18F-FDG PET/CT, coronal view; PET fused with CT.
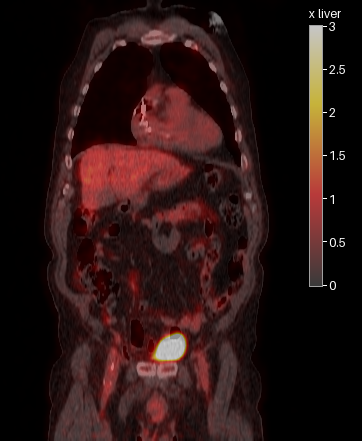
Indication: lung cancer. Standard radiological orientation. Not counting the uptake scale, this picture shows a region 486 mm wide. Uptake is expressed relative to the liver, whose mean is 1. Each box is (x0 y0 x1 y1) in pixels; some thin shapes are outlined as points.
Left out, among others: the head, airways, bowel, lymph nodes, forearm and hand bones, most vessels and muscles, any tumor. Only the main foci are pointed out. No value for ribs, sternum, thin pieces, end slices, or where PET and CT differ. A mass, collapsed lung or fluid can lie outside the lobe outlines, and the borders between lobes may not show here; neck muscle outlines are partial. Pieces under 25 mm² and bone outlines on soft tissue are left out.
The plane lies in the front part of the trunk.
Anatomy and uptake:
- Urinary bladder: (154 341 183 362); peak above 3 times the liver's mean, the top of the scale
- Liver: (81 144 178 209); mean uptake on this slice 0.9 times the whole liver's mean
- Right middle lobe: (72 100 137 155); mean uptake 0.1 times the liver's
- Left upper lobe: outline 164,44 181,44 182,47 195,50 199,56 202,56 210,71 214,72 219,90 224,94 225,102 228,103 228,108 230,109 233,140 239,153 239,162 236,162 236,156 229,149 224,131 219,122 188,90 185,90 184,87 179,87 177,81 171,77 171,72 167,71 161,62 161,50; mean uptake 0.1 times the liver's
- Right upper lobe: (86 44 151 99); mean uptake 0.1 times the liver's
- Stomach: outline 179,166 184,166 188,171 175,187 171,187 170,190 149,190 145,205 141,205 137,212 128,212 127,215 122,215 121,212 118,212 122,197 134,197 138,191 148,191 155,175 158,175 159,172 164,172 165,169 178,169; mean uptake 0.5 times the liver's
- Myocardium: (182 113 222 152); mean uptake 0.5 times the liver's
- Right atrium: (129 97 152 146); mean uptake 0.6 times the liver's
- Left ventricle: (193 122 217 143); mean uptake 0.6 times the liver's
- Right ventricle: (151 94 196 152); mean uptake 0.6 times the liver's
- Left femoral artery: (199 353 208 384)
- Right femoral artery: (104 350 115 387)
- Left femoral vein: (195 366 200 377)
- Right femoral vein: (111 363 118 381)
- Pulmonary artery: (166 88 181 93)
- Left pubic bone: (157 363 176 377); mean uptake 0.6 times the liver's
- Right pubic bone: (137 363 154 377); mean uptake 0.6 times the liver's
- Sternum: (142 28 170 46)
- Right ribs: (114 41 123 49) and (94 63 101 71) and (83 84 88 93) and (74 106 80 115) and (68 128 73 140) and (66 156 71 168) and (64 185 67 193)
- Left ribs: (186 41 196 49) and (209 63 215 71) and (220 81 226 93) and (231 106 235 118) and (235 131 240 143) and (241 156 247 168)